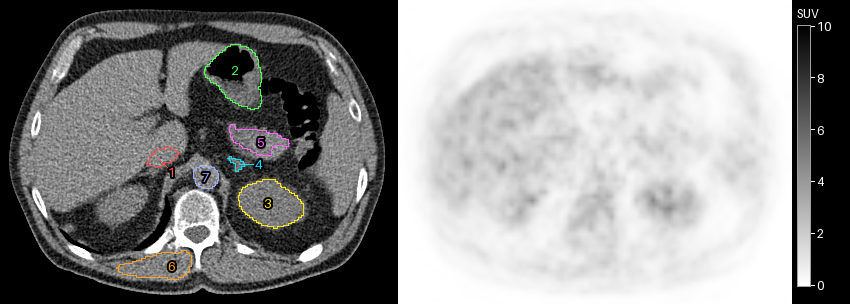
18F-FDG PET/CT, transverse slice; CT on the left, PET in inverted gray scale on the right.
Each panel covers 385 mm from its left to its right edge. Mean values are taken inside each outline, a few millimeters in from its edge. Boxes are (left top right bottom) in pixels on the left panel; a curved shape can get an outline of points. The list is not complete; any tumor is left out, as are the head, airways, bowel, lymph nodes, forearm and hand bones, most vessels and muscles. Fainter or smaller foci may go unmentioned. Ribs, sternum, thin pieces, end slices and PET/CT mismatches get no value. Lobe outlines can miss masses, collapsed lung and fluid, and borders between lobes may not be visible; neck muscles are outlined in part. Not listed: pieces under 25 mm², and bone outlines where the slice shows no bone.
Level of the lung bases and upper abdomen.
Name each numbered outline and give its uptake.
1: inferior vena cava, SUVmean 1.5
2: stomach, SUVmean 1.0
3: left kidney, SUVmean 2.7
4: left adrenal gland
5: pancreas, SUVmean 1.5
6: right deep back muscles, SUVmean 1.0
7: aorta, SUVmean 1.8
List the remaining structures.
Right adrenal gland: (139 167 158 178)
Right kidney: (98 186 146 223); SUVmean 2.3
Liver: (35 41 226 212); SUVmean 2.0
Right lower lobe: (138 203 169 248)
Spleen: (313 93 360 215); SUVmean 1.1
Portal and splenic vein: (130 116 155 132) and (272 146 285 157)
Left deep back muscles: (204 249 281 280); SUVmean 0.9
Vertebra: (170 190 220 266); SUVmean 2.3
Right ribs: (52 70 63 78) and (32 112 40 135) and (33 190 46 217) and (144 230 172 253) and (70 246 92 259)
Left ribs: (350 101 360 120) and (356 170 366 202) and (236 244 252 253) and (296 246 321 260)
Increased uptake in or close to the left kidney lies at (267 206 273 210); peak SUV 4.6 in this picture.